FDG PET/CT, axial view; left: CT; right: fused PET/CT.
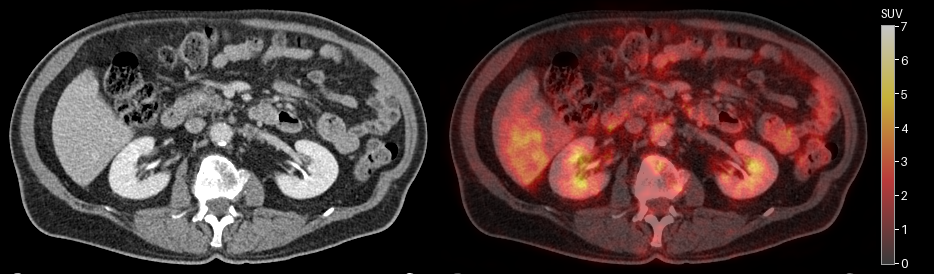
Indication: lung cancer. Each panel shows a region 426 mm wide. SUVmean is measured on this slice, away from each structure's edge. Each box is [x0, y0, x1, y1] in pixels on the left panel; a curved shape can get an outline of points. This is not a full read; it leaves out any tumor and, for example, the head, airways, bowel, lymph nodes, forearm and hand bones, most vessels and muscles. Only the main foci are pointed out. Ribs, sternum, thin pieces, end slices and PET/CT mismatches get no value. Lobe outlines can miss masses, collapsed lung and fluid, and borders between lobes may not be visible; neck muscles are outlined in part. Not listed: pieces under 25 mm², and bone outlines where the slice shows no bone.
Abdominal level.
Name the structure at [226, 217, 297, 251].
Left paraspinal muscles, mean SUV 0.6.
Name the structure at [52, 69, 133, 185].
Liver, mean SUV 2.3.
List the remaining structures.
Pancreas: [177, 88, 231, 113]; mean SUV 1.8
Right paraspinal muscles: [140, 218, 210, 250]; mean SUV 0.6
Vertebrae (parts of two levels): [192, 155, 244, 221] and [229, 206, 240, 216] and [172, 212, 183, 217] and [204, 215, 233, 245]; mean SUV 2.1
Left rib: [325, 208, 333, 214]
Left kidney: [275, 140, 337, 197]; mean SUV 2.7
Right psoas muscle: [171, 163, 188, 207]; mean SUV 0.5
IVC: [184, 118, 205, 133]; mean SUV 1.6
Right kidney: [109, 137, 168, 197]; mean SUV 2.6
Left psoas muscle: [246, 174, 262, 205]; mean SUV 0.8
Aorta: [209, 121, 233, 144]; mean SUV 2.5
Increased uptake in or close to the left kidney lies at [310, 162, 318, 170]; SUV up to 4.7 here. On PET there is increased uptake at [132, 154, 141, 162] and [135, 177, 145, 187], in or next to the right kidney (highest among them: SUV up to 5.2 here).